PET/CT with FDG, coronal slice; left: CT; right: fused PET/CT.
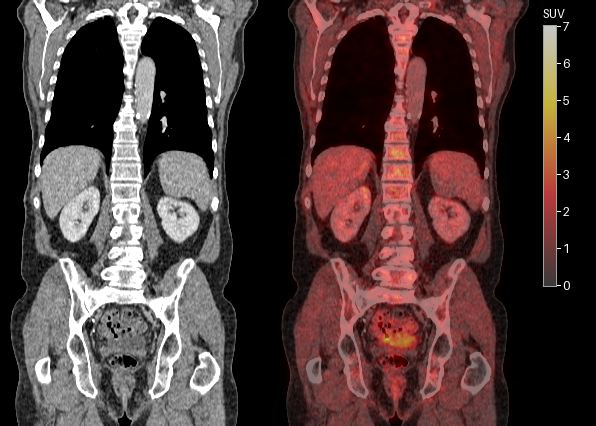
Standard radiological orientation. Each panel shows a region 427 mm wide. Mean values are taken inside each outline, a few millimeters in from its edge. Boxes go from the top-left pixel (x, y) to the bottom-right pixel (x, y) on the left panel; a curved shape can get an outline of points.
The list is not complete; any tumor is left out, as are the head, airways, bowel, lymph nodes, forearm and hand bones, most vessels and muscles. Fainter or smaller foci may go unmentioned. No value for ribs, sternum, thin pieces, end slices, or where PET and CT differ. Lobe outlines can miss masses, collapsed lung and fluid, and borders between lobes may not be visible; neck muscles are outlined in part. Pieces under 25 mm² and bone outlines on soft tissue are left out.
The plane lies in the back part of the trunk.
[{"structure": "left kidney", "location": "(156, 197) to (198, 243)", "uptake": "SUVmean 1.8, similar to the liver"}, {"structure": "right kidney", "location": "(59, 186) to (99, 241)", "uptake": "SUVmean 2.0, similar to the liver"}, {"structure": "liver", "location": "(40, 145) to (99, 219)", "uptake": "SUVmean 1.9"}, {"structure": "left lower lobe", "location": "(144, 75) to (213, 175)", "uptake": "SUVmean 0.4, well below the liver"}, {"structure": "right lower lobe", "location": "(40, 75) to (123, 170)", "uptake": "SUVmean 0.4, well below the liver"}, {"structure": "left upper lobe", "location": "(141, 17) to (202, 87)", "uptake": "SUVmean 0.4, well below the liver"}, {"structure": "right upper lobe", "location": "(54, 17) to (123, 95)", "uptake": "SUVmean 0.4, well below the liver"}, {"structure": "spleen", "location": "(158, 150) to (209, 209)", "uptake": "SUVmean 1.7, similar to the liver"}, {"structure": "aorta", "location": "(134, 56) to (155, 125)", "uptake": "SUVmean 1.3, below the liver"}, {"structure": "right deep back muscles", "location": "(114, 0) to (123, 3)"}, {"structure": "left gluteus maximus", "location": "(196, 411) to (199, 414)"}, {"structure": "right gluteus maximus", "location": "(24, 323) to (33, 342) and (46, 403) to (52, 414)", "uptake": "SUVmean 1.2"}, {"structure": "left gluteus medius", "location": "(183, 268) to (221, 350)", "uptake": "SUVmean 1.2"}, {"structure": "right gluteus medius", "location": "(30, 263) to (64, 354)", "uptake": "SUVmean 1.2"}, {"structure": "left gluteus minimus", "location": "(181, 319) to (193, 348)"}, {"structure": "right gluteus minimus", "location": "(65, 319) to (66, 326)"}, {"structure": "left psoas", "location": "(144, 197) to (160, 258)", "uptake": "SUVmean 1.1"}, {"structure": "left iliacus", "location": "(161, 270) to (174, 292)"}, {"structure": "right psoas", "location": "(91, 193) to (108, 250)", "uptake": "SUVmean 0.9"}, {"structure": "right iliacus", "location": "(76, 265) to (80, 271)"}, {"structure": "left hip bone", "location": "outline (185, 259) (192, 259) (193, 265) (176, 304) (180, 352) (172, 364) (172, 374) (169, 377) (166, 391) (162, 395) (151, 399) (148, 390) (154, 384) (156, 358) (165, 333) (165, 325) (159, 318) (158, 312) (163, 298) (172, 295) (177, 288) (181, 280) (178, 277) (179, 266)", "uptake": "SUVmean 1.3"}, {"structure": "right hip bone", "location": "outline (62, 257) (64, 259) (67, 257) (75, 268) (77, 286) (80, 287) (83, 293) (83, 305) (88, 313) (88, 316) (80, 325) (80, 333) (88, 357) (92, 386) (96, 388) (94, 397) (85, 395) (77, 386) (76, 377) (72, 371) (73, 362) (67, 352) (71, 298) (60, 267) (59, 259)", "uptake": "SUVmean 1.2"}, {"structure": "sacrum", "location": "(84, 285) to (143, 312) and (149, 298) to (160, 312)", "uptake": "SUVmean 1.7"}, {"structure": "left clavicle", "location": "(192, 0) to (199, 3)"}, {"structure": "right clavicle", "location": "(59, 0) to (67, 1)"}, {"structure": "left femur", "location": "(190, 353) to (218, 393)", "uptake": "SUVmean 0.5"}, {"structure": "right femur", "location": "(35, 357) to (49, 384)", "uptake": "SUVmean 0.4"}, {"structure": "left scapula", "location": "outline (196, 4) (199, 4) (202, 9) (209, 9) (212, 6) (218, 15) (217, 40) (220, 60) (220, 95) (218, 102) (214, 100) (218, 91) (220, 76) (216, 36) (212, 26) (204, 18) (198, 16)", "uptake": "SUVmean 1.6"}, {"structure": "right scapula", "location": "outline (33, 0) (45, 0) (44, 7) (51, 18) (55, 21) (56, 19) (61, 19) (59, 25) (50, 32) (45, 45) (43, 72) (40, 79) (42, 98) (40, 97) (39, 81) (42, 74) (43, 49) (47, 30) (42, 15)", "uptake": "SUVmean 1.7"}, {"structure": "vertebrae (parts of 17 levels)", "location": "(133, 0) to (137, 1) and (135, 2) to (158, 12) and (119, 4) to (130, 10) and (117, 11) to (146, 29) and (121, 32) to (140, 44) and (123, 45) to (137, 57) and (125, 58) to (135, 70) and (128, 71) to (131, 76) and (122, 105) to (132, 112) and (117, 113) to (134, 127) and (114, 128) to (135, 142) and (112, 145) to (139, 159) and (111, 163) to (141, 181) and (111, 184) to (140, 202) and (112, 205) to (139, 222) and (128, 225) to (141, 243) and (111, 227) to (122, 237) and (119, 240) to (124, 243) and (108, 248) to (141, 265) and (101, 266) to (143, 288)", "uptake": "SUVmean 2.5"}, {"structure": "right ribs", "location": "(85, 9) to (112, 20) and (117, 26) to (120, 31) and (67, 30) to (74, 38) and (57, 47) to (63, 55) and (53, 62) to (58, 68) and (49, 77) to (55, 83) and (48, 92) to (52, 100) and (45, 111) to (49, 121) and (39, 135) to (43, 147) and (34, 165) to (39, 175) and (34, 197) to (37, 207)"}, {"structure": "left ribs", "location": "(150, 13) to (160, 18) and (165, 15) to (184, 23) and (142, 26) to (145, 35) and (192, 34) to (199, 42) and (199, 51) to (204, 57) and (202, 64) to (207, 70) and (205, 79) to (209, 87) and (205, 98) to (210, 108) and (208, 116) to (212, 127) and (212, 139) to (216, 151) and (213, 167) to (217, 177) and (212, 197) to (217, 209)"}]
There is increased uptake at (132, 340) to (136, 344) (peak SUV 4.2 in this picture).